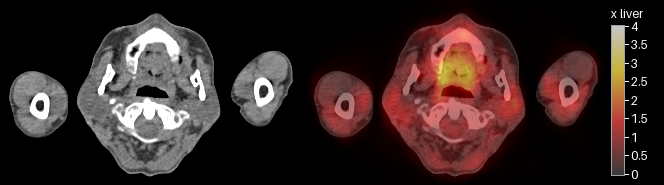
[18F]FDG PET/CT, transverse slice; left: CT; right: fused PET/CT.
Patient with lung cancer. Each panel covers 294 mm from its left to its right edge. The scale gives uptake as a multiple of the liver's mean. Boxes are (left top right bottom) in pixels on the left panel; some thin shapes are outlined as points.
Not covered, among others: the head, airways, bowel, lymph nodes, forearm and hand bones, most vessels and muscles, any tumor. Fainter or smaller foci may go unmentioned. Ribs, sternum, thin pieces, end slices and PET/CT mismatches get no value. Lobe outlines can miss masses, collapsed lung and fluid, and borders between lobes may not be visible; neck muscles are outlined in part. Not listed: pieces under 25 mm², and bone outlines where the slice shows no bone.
Level of the upper cervical spine.
On this slice:
Left humerus: (254 78 273 106); mean uptake 0.5 times the liver's
Right humerus: (30 93 49 119); mean uptake 0.6 times the liver's
Cervical vertebrae (parts of two levels): (113 102 143 126) and (153 104 187 128) and (144 106 154 118); mean uptake 1.0 times the liver's
An area of increased uptake lies at the level of the upper neck, near the midline, in front of the spine, covering (123 27 182 103); peak uptake 3.0 times the liver's mean. Focal uptake at the level of the upper neck, far left of the midline, at (197 88 214 114): peak uptake 1.8 times the liver's mean. Focal uptake at the level of the upper neck, far right of the midline, at (82 93 92 108): peak uptake 1.5 times the liver's mean. Focal uptake in the left arm or shoulder, at (265 103 271 109): peak uptake 1.5 times the liver's mean.